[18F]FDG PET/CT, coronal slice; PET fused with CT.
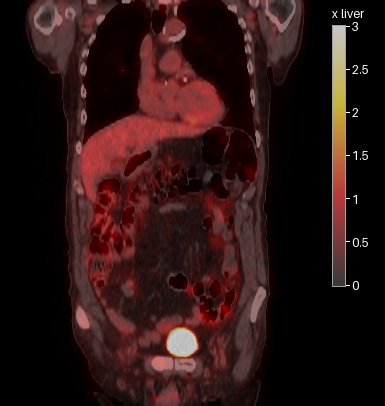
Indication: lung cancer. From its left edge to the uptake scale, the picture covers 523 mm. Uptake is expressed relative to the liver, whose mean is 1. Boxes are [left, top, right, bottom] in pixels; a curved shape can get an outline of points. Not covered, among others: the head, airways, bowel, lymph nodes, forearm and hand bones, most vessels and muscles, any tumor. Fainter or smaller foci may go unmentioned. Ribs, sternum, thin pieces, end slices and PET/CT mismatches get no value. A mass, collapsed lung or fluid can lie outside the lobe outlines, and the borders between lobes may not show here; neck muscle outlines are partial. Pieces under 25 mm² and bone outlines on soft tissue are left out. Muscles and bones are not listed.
The plane lies in the middle of the trunk.
The urinary bladder is at [168, 328, 195, 355], peak over 3 x liver, where the scale ends. The gallbladder is at [108, 162, 122, 174]. Liver outline 127,116 142,116 143,119 152,119 153,122 173,122 174,125 186,125 187,128 197,128 199,133 194,133 193,136 166,136 165,140 157,140 153,146 147,146 146,149 137,152 136,155 129,155 128,158 114,155 110,162 109,171 107,174 102,175 97,184 94,202 91,202 84,190 81,174 84,144 96,131 102,131 103,128 108,128 113,122 119,122 120,119 126,119: mean uptake on this slice 0.9 times the whole liver's mean. The left lower lobe is at [249, 131, 255, 140]. Right lower lobe outline 121,103 137,103 137,105 133,111 129,112 129,115 122,115 121,118 116,118 115,121 103,124 98,130 93,130 84,140 87,119 90,119 91,116 98,116 99,112 113,109 114,106 120,106: mean uptake 0.1 times the liver's. Right middle lobe [84, 72, 138, 118]: mean uptake 0.1 times the liver's. Left upper lobe, [177, 0, 253, 130], mean uptake 0.1 times the liver's. Right upper lobe, [87, 3, 149, 74], mean uptake 0.1 times the liver's. The stomach is at [127, 144, 158, 177], mean uptake 0.4 times the liver's. Myocardium outline 191,81 209,81 215,87 220,97 220,102 224,106 223,118 217,124 187,124 174,111 174,106 177,106 188,119 195,119 196,122 206,122 207,119 212,119 216,115 216,106 209,91 206,90 205,86 188,86: mean uptake 0.7 times the liver's. Left atrium at [180, 87, 184, 93]. Right atrium [136, 84, 171, 118]: mean uptake 0.7 times the liver's. The left ventricle is at [173, 87, 215, 121], mean uptake 0.8 times the liver's. Aorta, [160, 22, 183, 40] and [156, 84, 173, 96], mean uptake 0.6 times the liver's. Left femoral artery at [221, 350, 225, 364]. The pulmonary artery is at [158, 53, 179, 71], mean uptake 0.7 times the liver's.